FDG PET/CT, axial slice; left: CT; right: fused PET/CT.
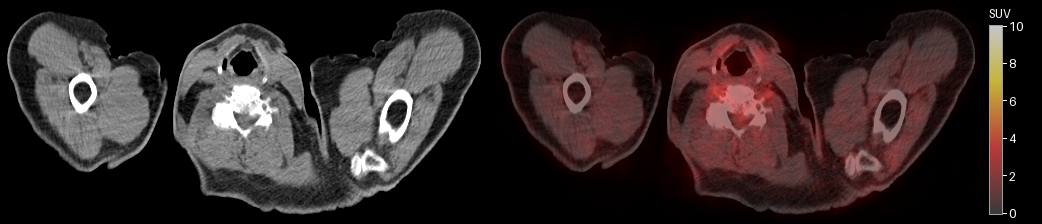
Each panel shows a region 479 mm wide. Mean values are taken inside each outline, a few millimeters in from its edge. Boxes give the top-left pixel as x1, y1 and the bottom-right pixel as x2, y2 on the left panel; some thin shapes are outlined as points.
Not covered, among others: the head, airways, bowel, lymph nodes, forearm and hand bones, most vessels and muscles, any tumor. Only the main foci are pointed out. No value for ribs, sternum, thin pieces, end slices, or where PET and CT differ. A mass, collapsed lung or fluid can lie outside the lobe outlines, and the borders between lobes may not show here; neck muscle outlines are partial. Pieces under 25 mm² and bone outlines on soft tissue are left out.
The slice passes through the middle of the neck.
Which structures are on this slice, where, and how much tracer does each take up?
| Structure | Location | Uptake |
|---|---|---|
| left deep back muscles (part) | x1=253 y1=130 x2=268 y2=154 | SUVmean about 1.9 |
| right deep back muscles (part) | x1=215 y1=136 x2=229 y2=152 | - |
| left clavicle | x1=351 y1=156 x2=361 y2=174 | - |
| left humerus | x1=378 y1=89 x2=411 y2=143 | SUVmean about 0.7 |
| right humerus | x1=69 y1=73 x2=95 y2=113 | SUVmean about 0.8 |
| left scapula | x1=361 y1=151 x2=386 y2=171 | SUVmean about 0.9 |
| cervical vertebrae (parts of three levels) | x1=235 y1=85 x2=255 y2=94 and x1=212 y1=90 x2=277 y2=126 and x1=264 y1=115 x2=271 y2=124 | SUVmean about 2.4 |
Focal uptake in the middle of the neck, right of the midline, next to the spine, at x1=218 y1=86 x2=232 y2=97: peak SUV 4.2 in this picture. At the edge of a vertebra, degenerative change or muscle can take up FDG; infection, inflammation or a tumor can look the same.